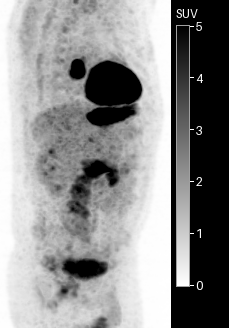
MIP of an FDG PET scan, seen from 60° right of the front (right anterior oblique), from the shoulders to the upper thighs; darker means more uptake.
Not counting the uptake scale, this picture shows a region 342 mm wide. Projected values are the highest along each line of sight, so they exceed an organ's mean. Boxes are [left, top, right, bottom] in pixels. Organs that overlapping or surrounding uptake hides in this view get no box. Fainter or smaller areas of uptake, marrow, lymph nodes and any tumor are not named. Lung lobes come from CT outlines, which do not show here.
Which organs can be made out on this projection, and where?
Visible uptake, head to foot:
Heart: [62, 51, 143, 108]; peak above SUV 5, the top of the scale
Stomach: [82, 99, 142, 142]; peak above SUV 5, the top of the scale
Left kidney: [74, 126, 115, 195]; peak SUV 4.0 in this picture
Right kidney: [34, 132, 74, 198]; peak SUV 4.4 in this picture
Urinary bladder: [59, 255, 109, 286]; peak above SUV 5, the top of the scale
Focal uptake in the chest, left of the midline, at [67, 55, 87, 81]: peak above SUV 5, the top of the scale.
Further increased uptake at [60, 288, 68, 294] and [69, 206, 79, 213] (brightest of these: peak SUV 4.9 in this picture) lies outside the named organs, though on this projection it may overlap them. There is also increased uptake at [77, 159, 119, 186] and [70, 183, 89, 198] on this projection (brightest of these: peak above SUV 5, the top of the scale).